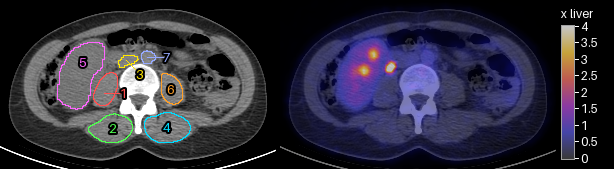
PET/CT with FDG, axial view; CT on the left, PET fused with CT on the right.
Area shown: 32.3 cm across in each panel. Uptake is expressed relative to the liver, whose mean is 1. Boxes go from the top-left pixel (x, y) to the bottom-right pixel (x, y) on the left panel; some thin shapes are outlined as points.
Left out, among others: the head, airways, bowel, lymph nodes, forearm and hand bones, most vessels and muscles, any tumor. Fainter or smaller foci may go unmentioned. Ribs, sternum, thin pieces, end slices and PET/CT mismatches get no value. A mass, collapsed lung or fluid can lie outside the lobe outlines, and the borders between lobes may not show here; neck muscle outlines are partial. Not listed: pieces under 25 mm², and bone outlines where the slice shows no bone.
Abdomen.
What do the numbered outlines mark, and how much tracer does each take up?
1: right psoas, mean uptake 0.4 times the liver's
2: right deep back muscles, mean uptake 0.3 times the liver's
3: inferior vena cava
4: left deep back muscles, mean uptake 0.3 times the liver's
5: right kidney, mean uptake 1.5 times the liver's
6: left psoas, mean uptake 0.3 times the liver's
7: aorta
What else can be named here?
Vertebrae (parts of two levels): (119, 65) to (158, 113) and outline (129, 104) (137, 111) (147, 105) (151, 111) (151, 113) (146, 113) (141, 117) (140, 131) (138, 133) (135, 131) (136, 125) (133, 115) (129, 112) (124, 112); mean uptake 0.8 times the liver's
On PET there is increased uptake at (75, 64) to (90, 76), (88, 48) to (98, 60) and (105, 61) to (116, 72), in or next to the right kidney (brightest of these: peak over 4 x liver, where the scale ends).